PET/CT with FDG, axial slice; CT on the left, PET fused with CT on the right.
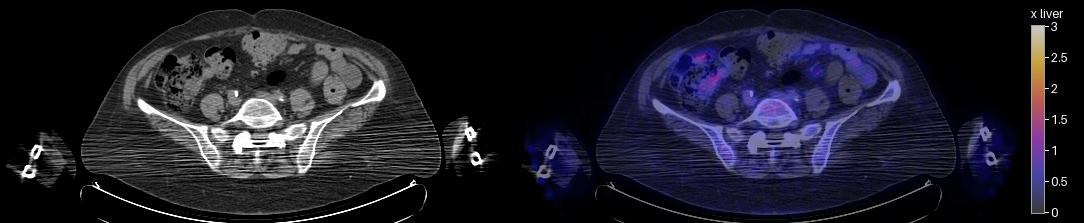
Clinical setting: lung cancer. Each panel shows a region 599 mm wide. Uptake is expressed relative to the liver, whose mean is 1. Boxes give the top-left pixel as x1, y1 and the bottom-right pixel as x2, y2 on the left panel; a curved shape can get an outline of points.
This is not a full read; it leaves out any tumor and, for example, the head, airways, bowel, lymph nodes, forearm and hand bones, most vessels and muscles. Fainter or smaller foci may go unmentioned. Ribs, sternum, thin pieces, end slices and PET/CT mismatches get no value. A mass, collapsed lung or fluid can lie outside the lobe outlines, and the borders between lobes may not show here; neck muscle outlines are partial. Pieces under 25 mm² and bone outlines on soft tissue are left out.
The slice passes through the pelvis.
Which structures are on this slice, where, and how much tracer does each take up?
[{"structure": "left iliac artery", "location": "x1=274 y1=91 x2=284 y2=101"}, {"structure": "right iliac artery", "location": "x1=228 y1=89 x2=237 y2=96"}, {"structure": "left iliac vein", "location": "x1=257 y1=91 x2=276 y2=103"}, {"structure": "right iliac vein", "location": "x1=228 y1=96 x2=239 y2=105"}, {"structure": "left deep back muscles", "location": "x1=263 y1=151 x2=293 y2=176", "uptake": "mean uptake 0.3 times the liver's"}, {"structure": "right deep back muscles", "location": "x1=222 y1=150 x2=253 y2=177", "uptake": "mean uptake 0.3 times the liver's"}, {"structure": "left gluteus medius", "location": "outline 372,102 376,108 370,118 328,148 318,149 320,138 331,123", "uptake": "mean uptake 0.2 times the liver's"}, {"structure": "right gluteus medius", "location": "outline 149,116 184,130 195,142 196,150 191,150 153,128 147,122", "uptake": "mean uptake 0.3 times the liver's"}, {"structure": "left psoas", "location": "x1=288 y1=89 x2=312 y2=114", "uptake": "mean uptake 0.3 times the liver's"}, {"structure": "left iliacus", "location": "x1=313 y1=107 x2=339 y2=120"}, {"structure": "right psoas", "location": "x1=201 y1=94 x2=223 y2=118", "uptake": "mean uptake 0.3 times the liver's"}, {"structure": "right iliacus", "location": "x1=178 y1=117 x2=186 y2=121"}, {"structure": "left ilium", "location": "outline 377,81 383,84 383,97 347,109 328,122 319,133 310,165 304,172 300,172 297,155 312,123 327,119 344,107 360,101", "uptake": "mean uptake 0.6 times the liver's"}, {"structure": "right ilium", "location": "outline 139,100 180,122 205,126 206,136 219,156 217,167 210,167 196,140 187,130 173,121 142,110", "uptake": "mean uptake 0.7 times the liver's"}, {"structure": "sacrum", "location": "x1=271 y1=124 x2=305 y2=142 and x1=211 y1=128 x2=227 y2=140 and x1=233 y1=133 x2=244 y2=145"}, {"structure": "vertebra", "location": "x1=231 y1=99 x2=280 y2=127 and x1=238 y1=139 x2=251 y2=151 and x1=267 y1=139 x2=280 y2=146", "uptake": "mean uptake 0.7 times the liver's"}]